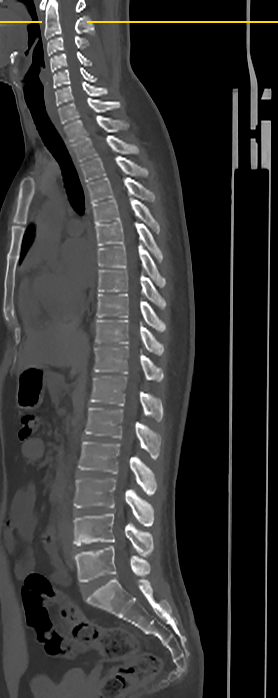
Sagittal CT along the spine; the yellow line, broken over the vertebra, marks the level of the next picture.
Level: C2.
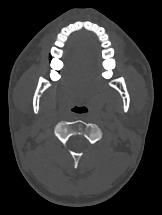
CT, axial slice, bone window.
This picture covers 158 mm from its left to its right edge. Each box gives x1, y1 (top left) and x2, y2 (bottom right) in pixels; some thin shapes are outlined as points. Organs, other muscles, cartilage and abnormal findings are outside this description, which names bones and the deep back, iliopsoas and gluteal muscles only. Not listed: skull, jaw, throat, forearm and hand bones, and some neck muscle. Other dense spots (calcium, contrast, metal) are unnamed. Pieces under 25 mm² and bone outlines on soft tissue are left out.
Structures:
C2 vertebra: x1=54 y1=120 x2=102 y2=168